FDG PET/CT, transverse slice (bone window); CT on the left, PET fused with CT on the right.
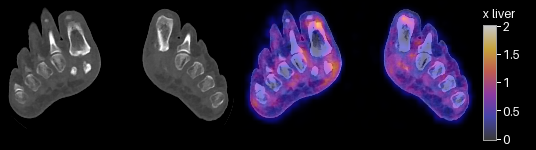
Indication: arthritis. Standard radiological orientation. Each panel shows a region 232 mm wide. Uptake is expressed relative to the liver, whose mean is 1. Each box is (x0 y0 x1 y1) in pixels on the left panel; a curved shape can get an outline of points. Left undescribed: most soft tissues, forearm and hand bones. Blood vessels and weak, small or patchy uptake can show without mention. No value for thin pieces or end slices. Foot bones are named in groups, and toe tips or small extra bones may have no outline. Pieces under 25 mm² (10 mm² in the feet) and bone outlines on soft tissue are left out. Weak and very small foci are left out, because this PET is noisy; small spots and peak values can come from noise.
The slice passes through the ankles or feet.
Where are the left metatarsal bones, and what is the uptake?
At (175 52 205 77) and (201 75 214 91) and (212 91 223 107) and (163 65 168 71); mean uptake 0.4 times the liver's.
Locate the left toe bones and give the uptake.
At (153 14 172 51) and (178 35 189 51); mean uptake 0.6 times the liver's.
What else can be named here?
Right metatarsal and toe bones: (67 22 91 76) and outline 49,34 53,35 65,58 65,67 62,70 52,68 46,77 38,74 34,90 24,81 28,72 35,73 41,60 48,61 52,56 and (15 85 23 103); mean uptake 0.3 times the liver's outside the focus
A focus of increased uptake lies at the edge of the right toe bones, at (63 17 88 42); peak uptake 1.5 times the liver's mean. Focal uptake in the right ankle or foot, next to the right metatarsal bones, at (79 51 98 88): peak uptake 1.4 times the liver's mean. A blood vessel, other physiologic uptake, inflammation or a lesion can look like this.